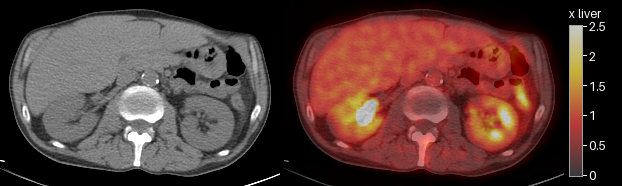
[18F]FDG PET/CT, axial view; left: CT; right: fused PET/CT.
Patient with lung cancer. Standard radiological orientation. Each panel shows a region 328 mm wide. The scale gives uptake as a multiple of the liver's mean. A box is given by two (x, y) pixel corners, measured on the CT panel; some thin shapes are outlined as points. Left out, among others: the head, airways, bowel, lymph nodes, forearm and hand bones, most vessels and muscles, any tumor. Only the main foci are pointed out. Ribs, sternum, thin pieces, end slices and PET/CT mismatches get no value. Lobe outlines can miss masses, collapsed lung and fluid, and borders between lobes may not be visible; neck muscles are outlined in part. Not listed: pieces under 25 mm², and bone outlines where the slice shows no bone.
Abdominal level.
Left kidney, (180, 96)-(233, 148), about 1.6 x liver. The right kidney is at (43, 93)-(97, 141), about 1.4 x liver. The liver is at (25, 18)-(207, 115), mean uptake on this slice 1.0 times the whole liver's mean. Pancreas, (133, 52)-(169, 66), about 1.0 x liver. Stomach with its contents, (184, 46)-(224, 77), about 1.0 x liver. The aorta is at (142, 70)-(157, 86), about 0.8 x liver. IVC, (116, 69)-(136, 84), about 0.9 x liver. Left paraspinal muscles, (143, 139)-(195, 169), about 0.5 x liver. Right paraspinal muscles, (81, 138)-(132, 166), about 0.6 x liver. Left psoas muscle at (163, 106)-(174, 130). Right psoas muscle, (102, 101)-(117, 127), about 0.5 x liver. Vertebrae (parts of two levels) at (132, 87)-(152, 92) and (142, 112)-(162, 122) and (128, 132)-(150, 165). Right ribs at (23, 106)-(28, 120) and (52, 142)-(62, 147). The left ribs are at (252, 111)-(259, 119) and (219, 150)-(228, 155).
Increased uptake in or close to the left kidney lies at (206, 131)-(215, 138) and (216, 108)-(227, 125); brightest of these: peak above the display maximum of 2.5 x liver. Increased uptake in or close to the right kidney lies at (71, 99)-(93, 125); peak above the display maximum of 2.5 x liver.
There is also increased uptake at (235, 93)-(241, 101) (up to 2.3 x liver).